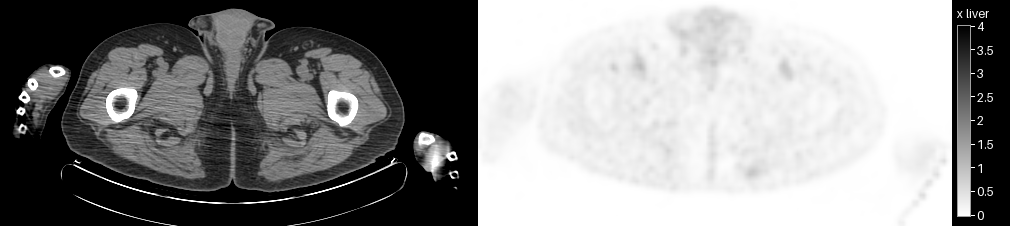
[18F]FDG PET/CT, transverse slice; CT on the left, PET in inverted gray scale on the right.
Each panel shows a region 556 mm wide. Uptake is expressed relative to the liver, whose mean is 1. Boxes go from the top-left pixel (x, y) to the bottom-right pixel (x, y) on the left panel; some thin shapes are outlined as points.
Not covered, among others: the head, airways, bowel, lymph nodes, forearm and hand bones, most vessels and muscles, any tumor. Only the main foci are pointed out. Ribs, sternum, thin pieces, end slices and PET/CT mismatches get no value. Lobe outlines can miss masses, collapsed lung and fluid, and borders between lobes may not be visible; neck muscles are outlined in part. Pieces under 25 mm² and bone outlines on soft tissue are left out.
Level of the upper thighs, below the pelvic bones.
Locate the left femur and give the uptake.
At (327, 90) to (357, 125); about 0.1 x liver.
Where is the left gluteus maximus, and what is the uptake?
At (262, 132) to (355, 179); about 0.3 x liver.
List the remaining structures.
Right femur: (106, 88) to (137, 121); about 0.2 x liver
Right gluteus maximus: (106, 130) to (199, 176); about 0.3 x liver